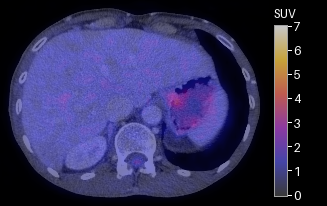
18F-FDG PET/CT, axial slice; fused image.
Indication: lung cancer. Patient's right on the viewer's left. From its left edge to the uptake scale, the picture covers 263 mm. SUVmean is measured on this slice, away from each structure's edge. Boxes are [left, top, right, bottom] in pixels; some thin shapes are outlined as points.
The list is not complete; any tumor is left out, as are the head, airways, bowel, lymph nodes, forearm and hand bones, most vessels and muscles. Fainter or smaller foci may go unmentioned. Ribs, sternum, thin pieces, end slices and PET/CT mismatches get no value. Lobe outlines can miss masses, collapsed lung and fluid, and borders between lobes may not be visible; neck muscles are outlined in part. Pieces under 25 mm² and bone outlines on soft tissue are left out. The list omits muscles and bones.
Level of the lung bases and upper abdomen.
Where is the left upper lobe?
Outline 199,30 218,40 232,56 222,50 209,52 197,35.
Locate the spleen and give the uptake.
At [189, 93, 227, 146]; SUVmean 1.5.
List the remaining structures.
Right kidney: [66, 136, 105, 169]; SUVmean 1.3
Right adrenal gland: [106, 122, 115, 136]
Inferior vena cava: [106, 96, 131, 121]; SUVmean 1.1
Stomach: [162, 74, 221, 135]; SUVmean 1.9
Liver: [22, 28, 211, 169]; SUVmean 1.3
Aorta: [142, 105, 161, 124]; SUVmean 1.2
Left lower lobe: outline 211,51 222,51 235,59 244,77 247,119 244,132 227,160 211,169 185,169 169,161 165,150 201,153 216,143 228,123 231,100; SUVmean 0.4